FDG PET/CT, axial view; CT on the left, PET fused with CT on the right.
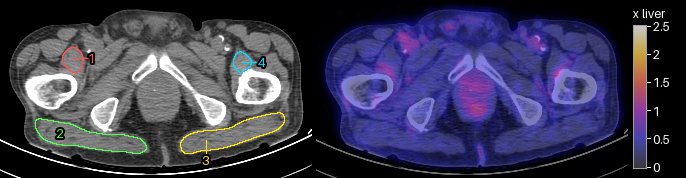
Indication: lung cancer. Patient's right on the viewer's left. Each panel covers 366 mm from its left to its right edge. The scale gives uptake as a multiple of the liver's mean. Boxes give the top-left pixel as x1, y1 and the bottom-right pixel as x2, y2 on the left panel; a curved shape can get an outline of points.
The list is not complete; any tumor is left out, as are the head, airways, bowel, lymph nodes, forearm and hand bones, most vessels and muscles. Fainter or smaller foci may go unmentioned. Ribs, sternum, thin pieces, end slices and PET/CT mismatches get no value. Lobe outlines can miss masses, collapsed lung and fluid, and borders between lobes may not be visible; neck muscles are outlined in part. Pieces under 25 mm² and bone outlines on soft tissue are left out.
The slice passes through the pelvis.
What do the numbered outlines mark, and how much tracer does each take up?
1: right iliopsoas, mean uptake 0.5 times the liver's
2: right gluteus maximus, mean uptake 0.4 times the liver's
3: left gluteus maximus, mean uptake 0.4 times the liver's
4: left iliopsoas, mean uptake 0.4 times the liver's
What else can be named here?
Left ischium and pubic bone: outline 163,53 197,93 224,104 224,116 217,124 210,124 198,102 160,67 159,58; mean uptake 0.4 times the liver's
Right ischium: x1=91 y1=97 x2=117 y2=131; mean uptake 0.4 times the liver's
Right pubic bone: x1=132 y1=53 x2=156 y2=82; mean uptake 0.6 times the liver's
Left femur: x1=236 y1=69 x2=280 y2=104; mean uptake 0.3 times the liver's
Right femur: x1=26 y1=73 x2=77 y2=108; mean uptake 0.3 times the liver's